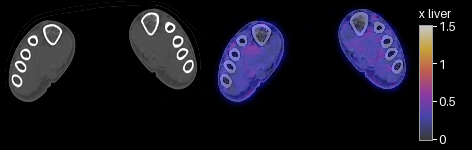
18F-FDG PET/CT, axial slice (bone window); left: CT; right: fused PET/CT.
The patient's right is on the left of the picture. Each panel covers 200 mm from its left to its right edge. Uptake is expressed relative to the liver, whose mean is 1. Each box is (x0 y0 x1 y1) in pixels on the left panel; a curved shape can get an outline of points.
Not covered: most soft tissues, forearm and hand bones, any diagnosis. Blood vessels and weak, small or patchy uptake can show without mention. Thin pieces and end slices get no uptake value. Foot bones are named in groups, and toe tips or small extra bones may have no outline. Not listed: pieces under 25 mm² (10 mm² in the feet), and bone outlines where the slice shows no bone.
The slice passes through the ankles or feet.
Left metatarsal bones outline 168,21 176,25 176,34 182,36 183,46 193,61 194,66 190,73 184,72 183,64 177,58 177,50 172,44 174,36 164,29 164,24 and (141 11 160 37): mean uptake 0.1 times the liver's. The right metatarsal bones are at outline 31,35 36,35 39,40 36,46 30,48 31,55 27,69 22,74 21,87 15,87 11,80 15,72 14,64 19,60 20,51 28,46 26,41 and (42 24 62 46), mean uptake 0.1 times the liver's.